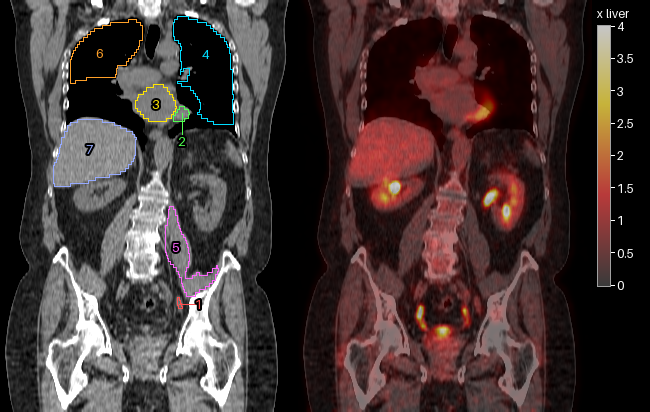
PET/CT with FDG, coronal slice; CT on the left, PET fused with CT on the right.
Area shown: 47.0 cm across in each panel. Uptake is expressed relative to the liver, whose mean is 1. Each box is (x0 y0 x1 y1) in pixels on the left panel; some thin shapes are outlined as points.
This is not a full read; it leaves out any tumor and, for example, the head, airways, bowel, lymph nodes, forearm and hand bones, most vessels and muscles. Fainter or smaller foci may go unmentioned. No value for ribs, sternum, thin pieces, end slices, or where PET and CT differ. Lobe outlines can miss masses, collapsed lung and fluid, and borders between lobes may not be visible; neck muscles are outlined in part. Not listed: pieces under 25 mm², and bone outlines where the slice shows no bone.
The plane lies in the middle of the trunk.
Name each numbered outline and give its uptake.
1: left external iliac artery
2: myocardium, peak uptake 2.4 times the liver's mean
3: left atrium, mean uptake 0.7 times the liver's
4: left upper lobe, mean uptake 0.2 times the liver's
5: left iliopsoas, mean uptake 0.3 times the liver's
6: right upper lobe, mean uptake 0.2 times the liver's
7: liver, mean uptake on this slice 1.1 times the whole liver's mean
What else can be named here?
Left adrenal gland: (183 159 189 164)
Right adrenal gland: (133 159 135 164)
Urinary bladder: (143 328 147 330)
Left kidney: (190 175 226 230); mean uptake 1.5 times the liver's
Right kidney: (73 178 126 211); mean uptake 1.4 times the liver's
Left lower lobe: outline 195,115 200,115 201,119 206,119 207,122 212,122 213,125 233,125 234,133 232,130 227,130 226,127 189,127 188,130 178,130 174,136 170,136 168,131 172,131 173,128 181,128 187,122 191,122
Right lower lobe: outline 126,103 130,103 131,111 134,115 138,115 142,122 140,130 144,137 143,146 141,146 140,137 137,136 133,127 127,127 126,124 118,124 117,121 110,121 109,118 99,118 98,114 80,114 79,118 67,121 69,109 82,109 83,106 95,106 96,109 120,109; mean uptake 0.4 times the liver's
Right middle lobe: (68 78 127 108); mean uptake 0.3 times the liver's
Pancreas: (214 169 218 171)
Spleen: (226 140 240 164)
Aorta: (154 137 172 171) and (157 41 179 55); mean uptake 0.7 times the liver's
Left iliac vein: (160 281 171 302)
Right iliac vein: (117 287 120 296)
Portal and splenic vein: (210 165 213 168)
Pulmonary artery: (126 62 176 86); mean uptake 0.8 times the liver's
Left gluteus medius: (222 268 242 336); mean uptake 0.3 times the liver's
Right gluteus medius: (39 265 63 345); mean uptake 0.5 times the liver's
Left gluteus minimus: (208 290 224 336); mean uptake 0.3 times the liver's
Right gluteus minimus: (57 284 78 339); mean uptake 0.4 times the liver's
Right iliopsoas: outline 127,197 134,197 134,202 128,212 128,224 123,249 110,271 104,275 104,286 100,296 96,299 95,296 91,296 90,292 86,292 85,289 79,286 76,275 83,265 91,268 92,272 102,271 101,253 106,234 113,218 116,217 119,209 124,205; mean uptake 0.4 times the liver's
Left ilium and acetabulum: outline 223,253 231,253 240,267 238,271 237,267 230,267 229,271 222,275 211,293 207,306 207,320 209,321 210,330 195,330 194,333 190,333 185,340 190,355 176,355 184,321 189,314 190,300 196,296 196,293 202,293 203,290 207,290 208,287 212,286 222,267; mean uptake 0.4 times the liver's
Left inferior pubic (ischiopubic) ramus: (159 365 166 383)
Right ilium and acetabulum: outline 61,247 65,247 67,250 68,264 73,272 73,277 79,286 83,290 87,290 90,296 96,300 99,317 109,337 110,355 109,352 102,352 102,340 95,330 78,330 77,325 80,314 78,297 66,268 59,261 53,261; mean uptake 0.5 times the liver's
Right inferior pubic (ischiopubic) ramus: (123 365 128 380)
Left clavicle: (201 0 205 2)
Right clavicle: (91 0 101 5)
Left femur: (184 325 240 405); mean uptake 0.2 times the liver's
Right femur: (46 325 103 411); mean uptake 0.3 times the liver's
Left humerus: (235 0 254 5)
Vertebrae (parts of six levels): (137 0 160 15) and (141 172 166 196) and (135 197 166 221) and (129 215 160 239) and (125 234 156 255) and (127 256 158 277); mean uptake 0.8 times the liver's
Right ribs: (98 19 107 24) and (76 31 85 40) and (64 50 69 55) and (62 62 67 68) and (62 72 67 77) and (63 84 67 93) and (63 100 68 108) and (61 122 65 130) and (53 150 57 158) and (48 187 51 196)
Left ribs: (186 12 197 18) and (213 25 221 30) and (230 41 234 49) and (233 56 237 61) and (233 66 237 74) and (233 84 237 93) and (233 100 237 111) and (235 125 238 136) and (243 153 247 161) and (247 187 250 199)
On PET there is increased uptake at (185 187 199 205), (204 203 213 221) and (214 187 217 193), in or next to the left kidney (highest among them: peak above 4 times the liver's mean, the top of the scale). On PET there is increased uptake at (82 194 90 202) and (86 178 102 196), in or next to the right kidney (brightest of these: peak above 4 times the liver's mean, the top of the scale).
There is increased uptake outside the named organs at (165 309 168 314) (peak uptake 3.0 times the liver's mean). Uptake is also increased at (118 306 127 327) (peak above 4 times the liver's mean, the top of the scale).